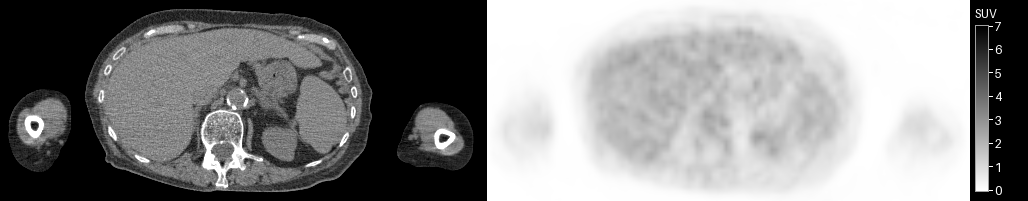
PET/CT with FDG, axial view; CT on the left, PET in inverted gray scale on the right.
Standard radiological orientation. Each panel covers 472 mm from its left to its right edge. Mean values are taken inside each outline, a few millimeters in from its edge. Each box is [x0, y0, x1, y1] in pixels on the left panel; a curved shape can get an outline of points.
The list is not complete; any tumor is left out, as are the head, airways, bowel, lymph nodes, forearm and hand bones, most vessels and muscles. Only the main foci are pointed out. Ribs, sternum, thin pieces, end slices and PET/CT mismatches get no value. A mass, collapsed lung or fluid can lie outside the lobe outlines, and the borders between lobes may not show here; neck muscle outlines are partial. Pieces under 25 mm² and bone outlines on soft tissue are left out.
The slice passes through the abdomen.
Left adrenal: [257, 94, 271, 108]. The right adrenal is at [194, 106, 200, 125]. Left kidney [261, 126, 296, 160]: mean SUV 2.0. Liver [105, 29, 315, 160]: mean SUV 1.9. The spleen is at [295, 75, 347, 153], mean SUV 1.7. The stomach with its contents is at [258, 60, 296, 102], mean SUV 1.6. The aorta is at [226, 88, 247, 107], mean SUV 1.7. IVC [192, 86, 216, 105]: mean SUV 1.8. The left paraspinal muscles are at [232, 163, 288, 185], mean SUV 0.9. Right paraspinal muscles, [166, 161, 214, 185], mean SUV 1.0. Left humerus [434, 129, 454, 149]: mean SUV 0.6. Right humerus [25, 115, 43, 138]: mean SUV 0.7. Vertebrae (parts of two levels), [201, 111, 262, 170] and [208, 160, 236, 187], mean SUV 1.9. The right ribs are at [114, 48, 125, 59] and [104, 64, 110, 74] and [98, 91, 103, 100] and [109, 128, 116, 139] and [135, 155, 148, 162]. Left ribs: [343, 68, 351, 80] and [351, 88, 356, 96] and [351, 106, 354, 117] and [340, 134, 348, 145] and [306, 160, 320, 165].